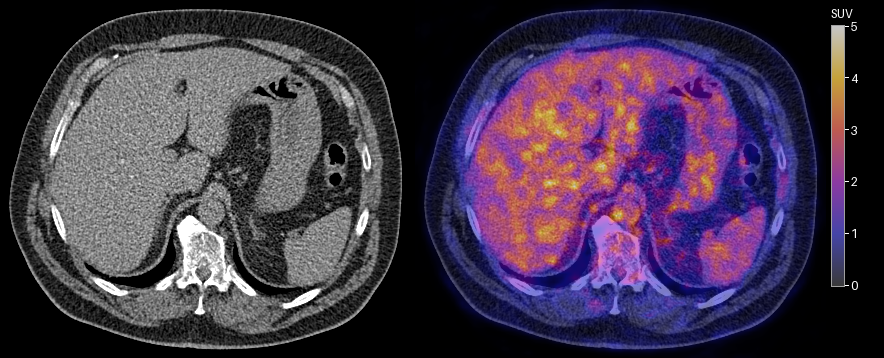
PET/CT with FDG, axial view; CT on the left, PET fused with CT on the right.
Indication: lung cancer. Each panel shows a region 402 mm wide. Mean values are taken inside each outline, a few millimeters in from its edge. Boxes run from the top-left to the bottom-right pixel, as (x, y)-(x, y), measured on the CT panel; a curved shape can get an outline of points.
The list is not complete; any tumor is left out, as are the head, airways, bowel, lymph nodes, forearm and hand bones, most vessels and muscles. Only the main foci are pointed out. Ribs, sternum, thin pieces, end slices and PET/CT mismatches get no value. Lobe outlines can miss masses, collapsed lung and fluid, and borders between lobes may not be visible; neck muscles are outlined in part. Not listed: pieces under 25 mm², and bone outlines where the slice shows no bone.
Lower chest and upper abdomen.
| Structure | Location | Uptake |
|---|---|---|
| left adrenal gland | (249, 218)-(262, 239) | - |
| right adrenal gland | (157, 196)-(171, 232) | - |
| liver | (55, 47)-(291, 272) | SUVmean 2.7 |
| left lower lobe | outline (235, 247) (243, 268) (255, 280) (266, 286) (285, 289) (285, 291) (269, 294) (250, 285) (235, 262) | - |
| right lower lobe | outline (170, 240) (174, 259) (168, 271) (156, 282) (135, 286) (110, 280) (137, 277) (154, 269) (166, 255) | - |
| spleen | (283, 207)-(350, 285) | SUVmean 2.2, below the liver |
| stomach | (235, 73)-(322, 212) | SUVmean 2.2; in or next to it: peak SUV 4.3 in this picture |
| aorta | (198, 198)-(225, 225) | SUVmean 2.8, similar to the liver |
| inferior vena cava | (166, 180)-(189, 192) | SUVmean 2.4, similar to the liver |
| portal and splenic vein | (164, 149)-(176, 159) | - |
| left deep back muscles | (206, 292)-(269, 326) | SUVmean 0.8 |
| right deep back muscles | (129, 289)-(194, 320) | SUVmean 0.9 |
| vertebrae (parts of two levels) | (177, 225)-(228, 291) and (195, 295)-(203, 314) | SUVmean 2.0 |
| right ribs | outline (69, 100) (74, 100) (75, 105) (67, 117) (56, 154) (52, 159) (50, 147) (53, 136) and (52, 207)-(65, 242) and (157, 273)-(178, 289) and (95, 280)-(128, 294) | - |
| left ribs | (363, 147)-(370, 171) and (357, 210)-(366, 235) and (227, 266)-(254, 294) and (281, 290)-(317, 308) | - |